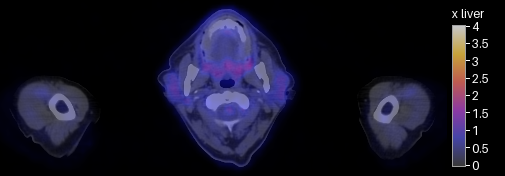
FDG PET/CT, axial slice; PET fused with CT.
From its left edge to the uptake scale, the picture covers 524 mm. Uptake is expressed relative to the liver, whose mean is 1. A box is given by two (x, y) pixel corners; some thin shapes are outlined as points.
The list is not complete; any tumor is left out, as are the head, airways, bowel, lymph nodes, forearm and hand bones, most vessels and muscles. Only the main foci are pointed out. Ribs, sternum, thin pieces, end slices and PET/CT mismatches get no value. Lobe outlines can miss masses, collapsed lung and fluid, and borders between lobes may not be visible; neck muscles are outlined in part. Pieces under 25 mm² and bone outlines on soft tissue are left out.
Level of the upper cervical spine.
Left humerus, (374, 96)-(398, 122), mean uptake 0.4 times the liver's. Right humerus, (49, 93)-(74, 119), mean uptake 0.4 times the liver's. The cervical vertebrae (parts of two levels) are at (216, 92)-(238, 106) and (237, 93)-(248, 108) and (206, 94)-(216, 108) and (228, 123)-(232, 129).